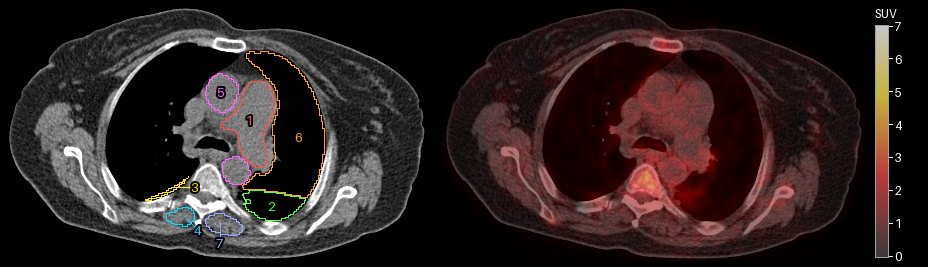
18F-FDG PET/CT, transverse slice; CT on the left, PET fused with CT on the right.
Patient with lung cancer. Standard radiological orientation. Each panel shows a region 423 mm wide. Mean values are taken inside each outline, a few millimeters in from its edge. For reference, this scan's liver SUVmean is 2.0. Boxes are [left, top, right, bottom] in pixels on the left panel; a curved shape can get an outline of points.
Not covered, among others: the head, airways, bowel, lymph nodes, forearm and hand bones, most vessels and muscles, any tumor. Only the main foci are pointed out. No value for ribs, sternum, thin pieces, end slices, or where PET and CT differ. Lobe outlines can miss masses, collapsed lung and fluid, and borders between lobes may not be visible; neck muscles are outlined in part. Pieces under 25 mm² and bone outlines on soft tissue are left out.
Chest.
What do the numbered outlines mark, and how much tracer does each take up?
1: pulmonary artery, mean SUV 1.1, below the liver
2: lower lobe of the left lung, mean SUV 0.8, below the liver
3: lower lobe of the right lung
4: right paraspinal muscles, mean SUV 0.8
5: aorta, mean SUV 1.3, below the liver
6: upper lobe of the left lung, mean SUV 0.5, well below the liver
7: left paraspinal muscles, mean SUV 0.8
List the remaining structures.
Upper lobe of the right lung: [106, 44, 233, 200]; mean SUV 0.5, well below the liver
Left scapula: outline 344,186 352,187 356,191 355,194 351,197 340,198 330,213 308,232 312,224 329,209 338,190
Right scapula: outline 68,146 80,150 83,173 114,211 115,220 103,214 104,204 101,197 85,180 78,159 64,153 64,149
Sternum: [212, 38, 245, 52]
Vertebra: [191, 164, 224, 195] and outline 188,196 202,205 218,202 224,206 202,217 185,201 172,209 172,202 177,199 182,202; mean SUV 2.8
Right ribs: [109, 48, 160, 115] and [102, 167, 121, 198] and [142, 195, 171, 211]
Left ribs: outline 329,150 330,158 328,159 324,186 319,197 306,211 309,198 317,186 323,162 and [224, 192, 249, 219] and [260, 221, 285, 234]